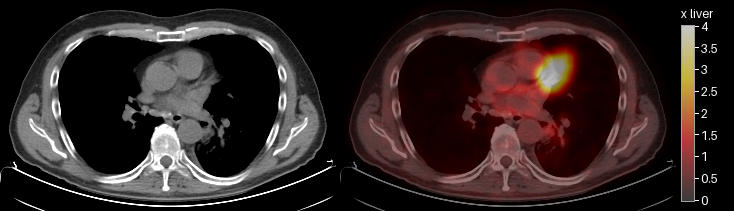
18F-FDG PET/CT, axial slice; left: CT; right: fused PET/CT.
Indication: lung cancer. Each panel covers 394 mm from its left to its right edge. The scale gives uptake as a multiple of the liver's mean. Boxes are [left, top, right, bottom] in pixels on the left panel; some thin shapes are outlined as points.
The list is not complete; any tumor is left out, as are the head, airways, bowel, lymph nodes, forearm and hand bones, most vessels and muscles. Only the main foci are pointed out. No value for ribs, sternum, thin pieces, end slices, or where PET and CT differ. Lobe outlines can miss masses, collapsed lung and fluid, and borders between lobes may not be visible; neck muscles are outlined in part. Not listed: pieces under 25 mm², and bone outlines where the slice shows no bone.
Chest.
On this slice:
- Left lower lobe: [195, 110, 275, 176]; mean uptake 0.3 times the liver's
- Right lower lobe: [65, 112, 161, 173]; mean uptake 0.3 times the liver's
- Right middle lobe: [63, 65, 139, 114]; mean uptake 0.2 times the liver's
- Left upper lobe: [190, 34, 277, 117]; mean uptake 0.3 times the liver's
- Right upper lobe: outline 97,37 135,38 162,47 139,60 130,73 118,73 94,64 80,65 72,70 65,79 62,92 66,103 78,115 65,123 59,100 59,75 71,52 81,43; mean uptake 0.1 times the liver's
- Left atrium: [164, 93, 191, 110]
- Aorta: [145, 63, 175, 90] and [177, 119, 203, 143]; mean uptake 0.7 times the liver's
- Junction of the right ventricular outflow tract and the main pulmonary artery: [177, 52, 201, 78]
- Left deep back muscles: [170, 174, 201, 190]; mean uptake 0.3 times the liver's
- Right deep back muscles: [135, 173, 161, 190]; mean uptake 0.4 times the liver's
- Left scapula: [273, 119, 306, 154]
- Right scapula: outline 30,119 45,132 53,141 55,147 65,154 65,157 52,148 51,143 46,137 37,133 31,127 29,122
- Sternum: [156, 31, 184, 41]
- Vertebrae (parts of two levels): [145, 153, 163, 173] and [169, 154, 189, 175] and [163, 171, 168, 189]
- Right ribs: [65, 39, 80, 52] and [51, 70, 57, 87] and [52, 101, 60, 119] and [61, 132, 75, 157] and outline 150,152 152,161 135,177 114,183 104,181 106,178 131,171
- Left ribs: [259, 40, 273, 53] and [278, 67, 285, 82] and [278, 95, 285, 111] and [266, 126, 277, 149] and outline 183,152 206,174 216,178 232,178 239,175 243,177 230,184 205,182 196,177 180,160